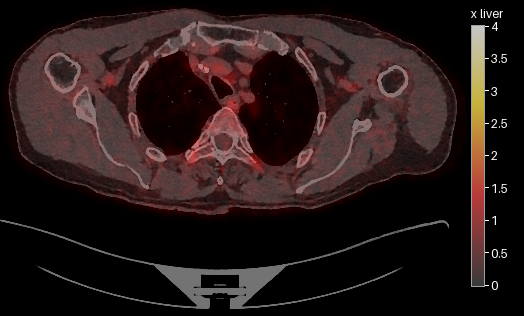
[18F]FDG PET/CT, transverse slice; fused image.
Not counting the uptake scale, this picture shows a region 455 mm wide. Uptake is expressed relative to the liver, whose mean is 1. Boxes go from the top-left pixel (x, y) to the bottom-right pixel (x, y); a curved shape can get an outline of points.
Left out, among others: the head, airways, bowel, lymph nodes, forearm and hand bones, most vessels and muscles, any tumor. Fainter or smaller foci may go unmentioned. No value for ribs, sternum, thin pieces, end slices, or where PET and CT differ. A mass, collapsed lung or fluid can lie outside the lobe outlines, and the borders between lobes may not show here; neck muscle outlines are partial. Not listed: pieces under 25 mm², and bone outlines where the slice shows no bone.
Chest.
[{"structure": "left upper lobe", "location": "(239, 49) to (319, 166)", "uptake": "mean uptake 0.2 times the liver's"}, {"structure": "right upper lobe", "location": "(134, 50) to (219, 155)", "uptake": "mean uptake 0.2 times the liver's"}, {"structure": "left deep back muscles", "location": "(225, 161) to (255, 186)", "uptake": "mean uptake 0.3 times the liver's"}, {"structure": "right deep back muscles", "location": "(182, 159) to (217, 186)", "uptake": "mean uptake 0.4 times the liver's"}, {"structure": "left humerus", "location": "(378, 66) to (408, 97)", "uptake": "mean uptake 0.2 times the liver's"}, {"structure": "right humerus", "location": "(45, 52) to (78, 91)", "uptake": "mean uptake 0.2 times the liver's"}, {"structure": "left scapula", "location": "outline (355, 121) (370, 122) (370, 128) (354, 138) (350, 154) (341, 168) (324, 180) (306, 187) (304, 191) (297, 191) (309, 182) (330, 175) (342, 163) (348, 154)"}, {"structure": "right scapula", "location": "outline (82, 89) (95, 110) (96, 128) (103, 148) (117, 164) (132, 169) (147, 187) (140, 186) (129, 169) (111, 163) (100, 149) (96, 130) (77, 117) (74, 99)", "uptake": "mean uptake 0.3 times the liver's"}, {"structure": "sternum", "location": "(195, 22) to (259, 47)"}, {"structure": "vertebrae (parts of two levels)", "location": "(208, 109) to (241, 134) and outline (213, 135) (216, 135) (213, 144) (220, 153) (229, 151) (233, 144) (231, 136) (236, 136) (236, 144) (251, 161) (233, 158) (222, 169) (212, 157) (190, 161) (191, 153) (204, 147)", "uptake": "mean uptake 0.7 times the liver's"}, {"structure": "right ribs", "location": "(155, 39) to (179, 56) and (128, 62) to (147, 90) and (128, 113) to (140, 135) and (193, 131) to (207, 147) and (147, 148) to (166, 161)"}, {"structure": "left ribs", "location": "(259, 32) to (287, 55) and (295, 48) to (317, 79) and (316, 113) to (324, 133) and (240, 133) to (251, 151) and (296, 150) to (312, 167)"}]